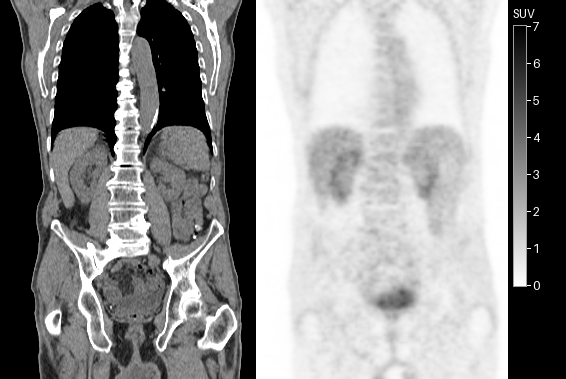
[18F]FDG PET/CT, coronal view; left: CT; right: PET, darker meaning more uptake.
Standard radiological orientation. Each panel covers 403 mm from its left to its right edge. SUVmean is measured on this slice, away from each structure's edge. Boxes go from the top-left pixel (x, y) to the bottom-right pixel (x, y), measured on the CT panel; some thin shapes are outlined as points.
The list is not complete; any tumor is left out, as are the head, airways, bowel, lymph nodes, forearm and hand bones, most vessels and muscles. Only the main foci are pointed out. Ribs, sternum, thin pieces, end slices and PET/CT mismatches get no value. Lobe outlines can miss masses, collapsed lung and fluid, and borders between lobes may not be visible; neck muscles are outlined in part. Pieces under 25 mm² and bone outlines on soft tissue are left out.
The plane lies in the back part of the trunk.
Structures:
- Urinary bladder: (145, 293) to (158, 307); peak SUV 4.8 in this picture
- Left kidney: (151, 159) to (184, 200); SUVmean 2.7
- Right kidney: (70, 146) to (106, 204); SUVmean 3.0
- Liver: (50, 128) to (97, 207); SUVmean 2.2
- Left lower lobe: (137, 8) to (211, 149); SUVmean 0.4
- Right lower lobe: (51, 47) to (117, 147); SUVmean 0.4
- Left upper lobe: (144, 0) to (191, 35); SUVmean 0.4
- Right upper lobe: (60, 4) to (117, 61); SUVmean 0.3
- Spleen: (164, 126) to (209, 170); SUVmean 1.7
- Stomach: (160, 135) to (169, 153)
- Aorta: (131, 38) to (158, 136); SUVmean 1.7
- Left gluteus maximus: (211, 364) to (214, 369)
- Right gluteus maximus: (60, 351) to (72, 376); SUVmean 0.5
- Left gluteus medius: (210, 236) to (233, 299); SUVmean 0.8
- Right gluteus medius: (39, 235) to (69, 309); SUVmean 0.8
- Left gluteus minimus: (195, 250) to (214, 303); SUVmean 0.8
- Right gluteus minimus: (73, 265) to (78, 282)
- Left iliopsoas: outline (145, 173) (150, 176) (166, 210) (167, 222) (169, 223) (169, 245) (189, 244) (198, 236) (205, 235) (204, 241) (197, 249) (180, 258) (174, 258) (171, 256) (167, 246) (153, 235) (148, 213) (149, 205) (145, 194) (146, 184) (143, 179); SUVmean 0.7
- Right psoas: (88, 169) to (108, 237); SUVmean 0.7
- Right iliopsoas: (64, 227) to (89, 245); SUVmean 0.7
- Left ilium, acetabulum and ischium: outline (212, 220) (216, 220) (221, 225) (222, 234) (217, 236) (195, 263) (194, 282) (199, 289) (199, 297) (186, 304) (185, 320) (174, 326) (163, 350) (160, 352) (156, 348) (155, 341) (158, 334) (164, 329) (165, 311) (167, 310) (167, 300) (172, 282) (167, 271) (167, 265) (170, 259) (171, 261) (176, 261) (197, 250) (209, 234); SUVmean 0.7
- Right hip bone: outline (52, 220) (58, 221) (62, 232) (78, 248) (87, 250) (88, 242) (91, 244) (93, 264) (99, 272) (92, 278) (91, 288) (102, 313) (103, 331) (110, 341) (108, 352) (96, 350) (90, 342) (87, 321) (77, 307) (77, 300) (82, 286) (78, 261) (74, 251) (52, 230) (50, 226); SUVmean 0.8
- Sacrum: (92, 242) to (147, 271); SUVmean 1.2
- Left femur: (183, 296) to (236, 350); SUVmean 0.4
- Right femur: (45, 310) to (59, 335); SUVmean 0.5
- Left scapula: outline (182, 0) (212, 0) (207, 6) (207, 14) (210, 22) (213, 23) (214, 21) (216, 26) (219, 45) (219, 67) (213, 93) (209, 93) (209, 84) (214, 68) (214, 56) (211, 43) (207, 37) (206, 26) (202, 15) (194, 8) (187, 7); SUVmean 0.8
- Right scapula: outline (51, 8) (62, 8) (64, 10) (51, 23) (49, 30) (48, 48) (45, 51) (42, 62) (42, 78) (47, 90) (44, 97) (38, 80) (38, 54) (44, 48) (48, 38) (49, 9); SUVmean 0.8
- Vertebrae (parts of 16 levels): (113, 0) to (122, 1) and (114, 0) to (138, 18) and (118, 19) to (136, 33) and (120, 34) to (134, 46) and (120, 47) to (129, 59) and (120, 60) to (126, 65) and (120, 69) to (126, 72) and (120, 73) to (127, 76) and (117, 81) to (131, 85) and (117, 86) to (132, 98) and (115, 99) to (136, 113) and (115, 114) to (138, 128) and (114, 131) to (138, 147) and (114, 148) to (140, 164) and (106, 167) to (141, 185) and (107, 186) to (144, 204) and (109, 208) to (148, 226) and (107, 225) to (148, 241); SUVmean 1.4
- Right ribs: (104, 6) to (110, 7) and (69, 11) to (79, 20) and (116, 17) to (117, 22) and (60, 26) to (69, 35) and (56, 41) to (61, 52) and (53, 56) to (59, 67) and (52, 71) to (56, 82) and (51, 86) to (55, 98) and (49, 109) to (53, 123) and (46, 137) to (49, 151) and (50, 169) to (53, 181)
- Left ribs: (168, 0) to (177, 5) and (182, 11) to (191, 22) and (191, 26) to (197, 35) and (196, 41) to (201, 52) and (198, 58) to (204, 68) and (200, 73) to (205, 83) and (202, 90) to (206, 104) and (206, 113) to (211, 128) and (212, 143) to (216, 155) and (211, 176) to (213, 188)
Increased uptake in or close to the urinary bladder lies at (133, 291) to (152, 307); peak SUV 4.8 in this picture.
There is increased uptake at (123, 300) to (128, 305) (peak SUV 4.5 in this picture).